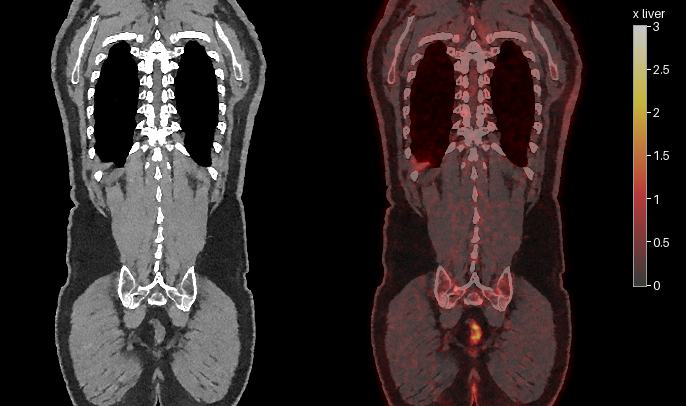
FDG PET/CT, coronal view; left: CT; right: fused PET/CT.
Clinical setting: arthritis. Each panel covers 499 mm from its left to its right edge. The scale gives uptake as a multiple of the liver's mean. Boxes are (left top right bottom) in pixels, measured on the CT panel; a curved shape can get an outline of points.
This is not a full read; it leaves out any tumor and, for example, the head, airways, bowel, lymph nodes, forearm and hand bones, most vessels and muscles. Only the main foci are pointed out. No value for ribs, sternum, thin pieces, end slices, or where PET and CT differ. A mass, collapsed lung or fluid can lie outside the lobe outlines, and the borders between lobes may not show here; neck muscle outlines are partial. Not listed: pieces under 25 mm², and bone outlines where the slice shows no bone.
The plane lies in the back part of the trunk.
The lower lobe of the left lung is at (174 40 218 163), about 0.2 x liver. Lower lobe of the right lung (93 62 139 164): about 0.2 x liver. Upper lobe of the right lung, (103 41 132 65), about 0.3 x liver. Left paraspinal muscles, (161 154 204 284) and (159 6 178 40), about 0.2 x liver. Right paraspinal muscles, (108 155 156 285) and (133 9 154 46), about 0.2 x liver. Left gluteus maximus, (173 280 235 399), about 0.2 x liver. Right gluteus maximus, (71 276 138 401), about 0.2 x liver. Left iliac bone (180 266 195 309): about 0.5 x liver. The right iliac bone is at (118 265 134 305), about 0.5 x liver. Sacrum outline 157,272 160,272 165,284 176,287 178,293 183,295 182,304 184,309 175,304 175,301 166,294 165,287 161,286 158,281 150,287 148,293 137,302 137,305 130,308 130,295 138,290 138,286 143,287 150,284 and (147 292 165 304): about 0.6 x liver. The left scapula is at outline 216,21 232,47 235,60 242,72 240,78 235,74 232,52 219,35. The right scapula is at outline 93,16 96,16 92,29 83,42 78,60 78,78 76,81 73,81 72,71 79,55 79,45 91,24 91,17. Vertebrae (parts of 16 levels) (154 15 157 23) and (154 29 159 38) and (169 32 177 41) and (136 34 142 41) and (149 40 165 50) and (138 50 174 63) and (161 60 168 71) and (144 61 151 71) and (147 76 151 85) and (161 76 167 84) and (161 90 167 100) and (146 91 151 100) and (144 105 153 124) and (161 105 169 124) and (141 122 173 144) and (166 144 172 149) and (141 145 146 150) and (151 146 160 159) and (145 161 148 166) and (166 162 170 166) and (154 166 160 178) and (156 186 160 199) and (157 206 162 221) and (155 226 163 240) and (155 244 160 256) and (154 261 158 270): about 0.5 x liver. Right ribs: (102 32 135 45) and (130 47 139 55) and (94 54 104 64) and (138 61 143 70) and (91 71 98 83) and (140 76 145 84) and (88 89 93 99) and (139 91 145 99) and (138 105 144 113) and (87 106 92 118) and (136 120 143 129) and (87 127 92 139) and (130 142 138 153) and (88 147 93 158) and (94 171 100 181). Left ribs: (177 31 209 40) and (174 47 182 55) and (208 51 218 60) and (169 61 177 69) and (216 69 223 79) and (168 75 172 84) and (218 85 224 95) and (168 90 173 98) and (168 102 175 113) and (219 104 225 114) and (171 121 179 130) and (218 122 225 134) and (214 144 220 151) and (175 144 187 154) and (209 169 217 180).